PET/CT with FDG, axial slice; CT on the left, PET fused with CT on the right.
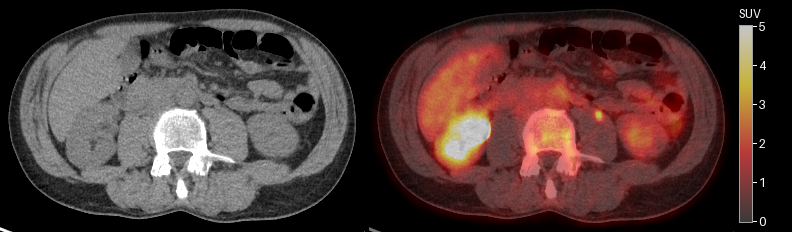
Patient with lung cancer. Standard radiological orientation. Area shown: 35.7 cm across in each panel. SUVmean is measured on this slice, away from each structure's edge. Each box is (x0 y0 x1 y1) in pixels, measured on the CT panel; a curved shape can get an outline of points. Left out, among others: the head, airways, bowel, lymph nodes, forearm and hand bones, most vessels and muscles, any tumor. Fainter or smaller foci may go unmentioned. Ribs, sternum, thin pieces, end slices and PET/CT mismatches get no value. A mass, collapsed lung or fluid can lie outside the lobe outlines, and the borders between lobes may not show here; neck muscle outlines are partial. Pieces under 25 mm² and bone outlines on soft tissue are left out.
Abdomen.
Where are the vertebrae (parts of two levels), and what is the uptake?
At (151 109 232 175) and (188 162 197 172) and (159 164 169 175) and (176 180 186 197); mean SUV 2.4.
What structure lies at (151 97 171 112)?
IVC.
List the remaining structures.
Stomach with its contents: (152 46 168 62)
Aorta: (175 88 196 105); mean SUV 2.0, similar to the liver
Left kidney: (248 114 298 156)
Liver: (48 34 128 139); mean SUV 1.9
Gallbladder: (117 42 139 73); mean SUV 1.3, below the liver
Right psoas muscle: (118 114 149 163); mean SUV 0.6
Right paraspinal muscles: (109 174 173 210); mean SUV 0.7
Left paraspinal muscles: (190 168 253 211); mean SUV 0.7
Pancreas: (140 79 165 96); mean SUV 1.2, below the liver
Left psoas muscle: (207 110 246 158); mean SUV 0.8
Right kidney: (66 103 114 164); above the display maximum of SUV 5
On PET there is increased uptake at (75 115 121 160), in or next to the right kidney (peak above the display maximum of SUV 5).